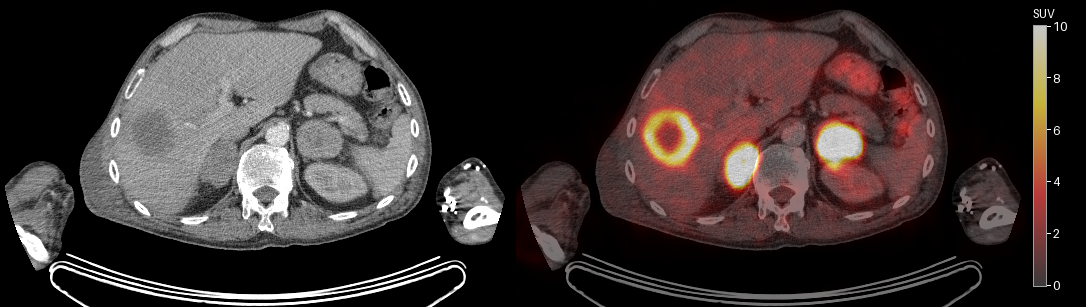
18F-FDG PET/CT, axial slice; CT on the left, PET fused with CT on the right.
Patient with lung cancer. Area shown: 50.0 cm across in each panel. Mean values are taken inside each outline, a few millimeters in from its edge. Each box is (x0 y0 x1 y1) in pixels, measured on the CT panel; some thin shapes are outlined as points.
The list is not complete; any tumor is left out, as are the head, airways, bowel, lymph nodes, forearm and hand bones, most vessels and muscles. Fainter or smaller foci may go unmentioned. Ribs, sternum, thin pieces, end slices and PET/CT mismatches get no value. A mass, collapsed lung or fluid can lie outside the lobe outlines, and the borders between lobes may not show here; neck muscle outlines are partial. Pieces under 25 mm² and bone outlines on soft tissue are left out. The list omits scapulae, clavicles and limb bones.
The slice passes through the abdomen.
Anatomy and uptake:
- Left kidney: (304 163 367 202); SUVmean 1.9, above the liver
- Liver: (117 31 320 213); SUVmean 1.4
- Pancreas: (303 94 367 139); SUVmean 1.3, similar to the liver
- Spleen: (354 116 411 195); SUVmean 1.4, similar to the liver
- Stomach: (309 52 362 95); SUVmean 2.8, well above the liver
- Aorta: (264 125 288 145); SUVmean 0.9, below the liver
- Inferior vena cava: (221 123 248 142)
- Portal and splenic vein: (215 77 234 115) and (329 114 345 124)
- Left deep back muscles: (275 209 333 236); SUVmean 0.8
- Right deep back muscles: (201 211 256 236); SUVmean 0.8
- Vertebrae (parts of two levels): (237 145 293 218) and (252 205 280 230)
- Right ribs: (126 69 143 98) and (112 117 119 135) and (109 160 117 181) and (134 202 148 215) and (181 217 207 222)
- Left ribs: (398 83 410 104) and (411 119 417 135) and (408 156 416 175) and (377 196 393 207) and (331 213 356 218)
There is also increased uptake at (126 109 183 167), (299 120 347 172) and (208 140 243 190) (brightest of these: peak above SUV 10, the top of the scale).